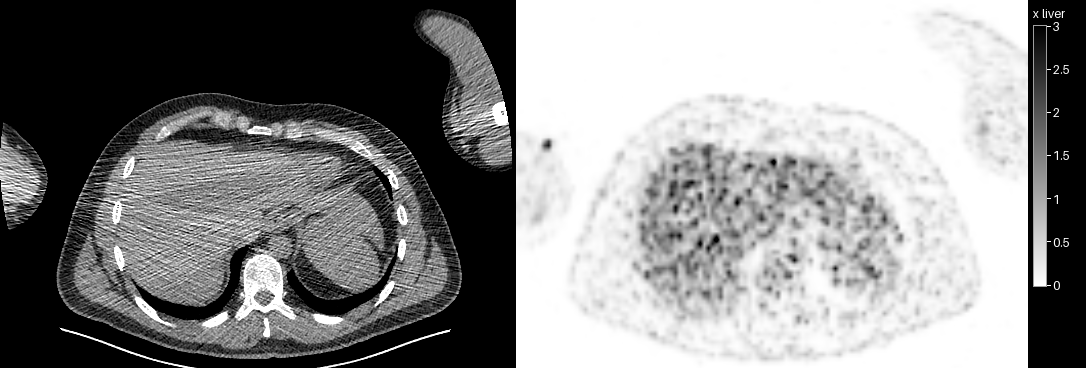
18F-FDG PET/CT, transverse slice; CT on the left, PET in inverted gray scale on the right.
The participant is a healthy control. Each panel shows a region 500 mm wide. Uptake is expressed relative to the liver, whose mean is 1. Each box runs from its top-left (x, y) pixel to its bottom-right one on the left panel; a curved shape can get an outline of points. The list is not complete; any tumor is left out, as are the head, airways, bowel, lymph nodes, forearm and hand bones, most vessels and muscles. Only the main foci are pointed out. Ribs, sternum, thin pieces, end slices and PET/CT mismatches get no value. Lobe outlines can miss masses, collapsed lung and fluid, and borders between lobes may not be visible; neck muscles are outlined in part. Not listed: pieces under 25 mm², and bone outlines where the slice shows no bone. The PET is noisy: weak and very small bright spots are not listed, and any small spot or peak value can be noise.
Lower chest and upper abdomen.
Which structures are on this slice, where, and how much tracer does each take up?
Liver, (121, 141) to (300, 303) and (330, 196) to (374, 227), here 1.2 times the whole liver's mean. The left lower lobe is at outline (393, 257) (395, 260) (384, 286) (364, 303) (337, 315) (312, 309) (288, 281) (288, 273) (294, 271) (300, 283) (315, 296) (341, 299) (377, 284), mean uptake 0.2 times the liver's. The right lower lobe is at outline (245, 245) (248, 249) (238, 268) (237, 284) (214, 315) (198, 319) (175, 318) (147, 303) (138, 289) (172, 304) (190, 307) (211, 304) (229, 283) (230, 259), mean uptake 0.6 times the liver's. The left upper lobe is at (373, 167) to (390, 195). Spleen, (305, 216) to (378, 289), mean uptake 0.8 times the liver's. Right ventricle, (308, 154) to (339, 179), mean uptake 0.5 times the liver's. Aorta, (269, 234) to (292, 258), mean uptake 0.8 times the liver's. Inferior vena cava: (230, 227) to (248, 238). Left deep back muscles, (271, 314) to (325, 339), mean uptake 0.2 times the liver's. Right deep back muscles, (211, 314) to (262, 341), mean uptake 0.2 times the liver's. Left humerus (492, 102) to (507, 125): mean uptake 0.2 times the liver's. Sternum: (249, 126) to (270, 134). Vertebrae (parts of two levels), (235, 254) to (294, 319) and (263, 319) to (268, 336), mean uptake 0.9 times the liver's. Right ribs: (161, 128) to (168, 135) and (123, 159) to (133, 176) and (114, 202) to (120, 222) and (115, 246) to (123, 270) and (135, 297) to (173, 325) and (203, 313) to (228, 325). The left ribs are at (352, 142) to (370, 156) and (389, 171) to (397, 188) and (398, 206) to (407, 224) and (398, 240) to (404, 259) and (375, 282) to (393, 305) and (313, 314) to (342, 322).
There is a focus of increased uptake in or beside the right arm (peak uptake 2.8 times the liver's mean), at (28, 141) to (33, 146). Uptake in or beside an arm can be tracer in a vein, in tubing or on the skin.